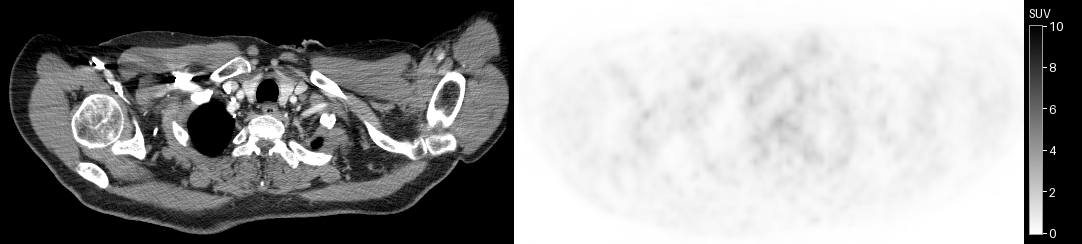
[18F]FDG PET/CT, axial slice; left: CT; right: PET, darker meaning more uptake.
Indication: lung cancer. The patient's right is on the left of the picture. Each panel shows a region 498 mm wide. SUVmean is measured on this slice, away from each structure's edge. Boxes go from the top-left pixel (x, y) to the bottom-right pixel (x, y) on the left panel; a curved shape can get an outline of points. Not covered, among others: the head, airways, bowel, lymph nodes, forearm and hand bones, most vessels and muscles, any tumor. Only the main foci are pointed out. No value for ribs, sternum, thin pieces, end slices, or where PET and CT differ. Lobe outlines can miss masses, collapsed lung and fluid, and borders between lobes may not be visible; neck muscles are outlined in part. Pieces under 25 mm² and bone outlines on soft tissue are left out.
The slice passes through the thoracic inlet.
| Structure | Location | Uptake |
|---|---|---|
| upper lobe of the right lung | (189, 105) to (232, 155) | mean SUV 0.3 |
| left lobe of the thyroid | (278, 76) to (295, 104) | - |
| right lobe of the thyroid | (242, 75) to (261, 101) | - |
| left paraspinal muscles | (266, 157) to (297, 187) | mean SUV 0.8 |
| right paraspinal muscles | (224, 156) to (257, 187) | mean SUV 0.7 |
| left clavicle | outline (358, 113) (392, 139) (412, 141) (424, 138) (427, 151) (426, 148) (425, 152) (409, 157) (385, 149) (372, 139) and outline (313, 72) (333, 82) (351, 104) (315, 84) (311, 79) | mean SUV 0.8 |
| right clavicle | (208, 58) to (248, 82) | mean SUV 1.5 |
| left humerus | (427, 71) to (464, 133) | mean SUV 0.5 |
| right humerus | (71, 94) to (123, 148) | mean SUV 0.4 |
| left scapula | (426, 129) to (455, 155) | mean SUV 0.4 |
| right scapula | (107, 120) to (145, 158) and (77, 162) to (107, 187) | mean SUV 0.8 |
| vertebrae (parts of two levels) | (249, 116) to (283, 138) and (232, 137) to (258, 156) and (269, 142) to (297, 167) | mean SUV 2.0 |
| right ribs | (192, 91) to (211, 104) and (175, 123) to (188, 145) and (232, 130) to (246, 144) | - |
| left ribs | (319, 116) to (334, 128) and (289, 142) to (328, 164) | - |